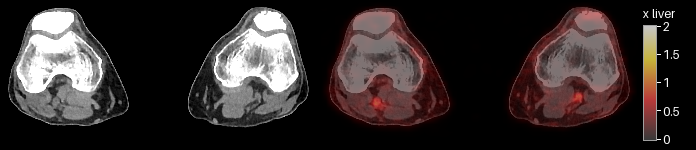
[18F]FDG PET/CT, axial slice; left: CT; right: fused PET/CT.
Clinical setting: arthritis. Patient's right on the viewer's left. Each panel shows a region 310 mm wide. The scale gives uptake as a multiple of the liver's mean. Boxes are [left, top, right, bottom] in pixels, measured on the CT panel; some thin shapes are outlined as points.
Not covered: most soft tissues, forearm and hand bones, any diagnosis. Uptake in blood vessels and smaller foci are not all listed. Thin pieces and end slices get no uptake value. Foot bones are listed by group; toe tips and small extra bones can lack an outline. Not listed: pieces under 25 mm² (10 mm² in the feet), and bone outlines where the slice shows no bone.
Level of the knees.
Left femur [214, 27, 298, 91]: mean uptake 0.1 times the liver's. Right femur, [16, 30, 101, 92], mean uptake 0.1 times the liver's. Left patella, [253, 11, 287, 31], mean uptake 0.2 times the liver's. The right patella is at [31, 11, 73, 34], mean uptake 0.1 times the liver's.